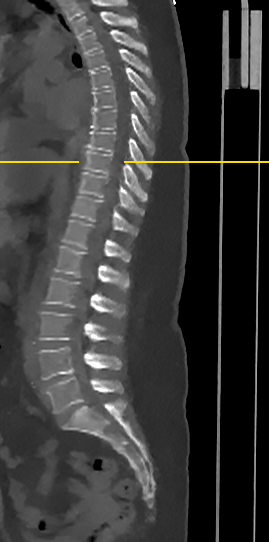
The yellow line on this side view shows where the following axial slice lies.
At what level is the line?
The slice is at T9.
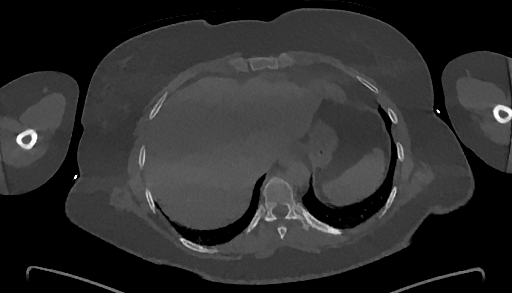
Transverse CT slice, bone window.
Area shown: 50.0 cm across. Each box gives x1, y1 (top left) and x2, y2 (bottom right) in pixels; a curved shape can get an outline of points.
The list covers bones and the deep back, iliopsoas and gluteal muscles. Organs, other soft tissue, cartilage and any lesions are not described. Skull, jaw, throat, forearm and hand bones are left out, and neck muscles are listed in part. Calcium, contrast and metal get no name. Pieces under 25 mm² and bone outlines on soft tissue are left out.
Labeled structures:
- Part of T8: x1=279 y1=228 x2=286 y2=238
- T9 vertebra: x1=262 y1=177 x2=309 y2=230
- Left 5th rib: x1=357 y1=77 x2=377 y2=93
- Left 6th rib: x1=388 y1=109 x2=397 y2=124
- Left 7th rib: x1=397 y1=143 x2=404 y2=162
- Left 8th rib: x1=378 y1=188 x2=396 y2=217
- Left 9th rib: outline 297,204 318,221 337,229 337,233 328,233 312,226 297,211
- Right 5th rib: x1=149 y1=95 x2=165 y2=119
- Right 6th rib: x1=138 y1=146 x2=145 y2=170
- Right 7th rib: x1=146 y1=191 x2=154 y2=213
- Right 8th rib: x1=181 y1=238 x2=217 y2=253
- Right 9th rib: x1=245 y1=205 x2=264 y2=233
- Sternum: x1=248 y1=57 x2=278 y2=69
- Left humerus: x1=494 y1=104 x2=511 y2=123
- Right humerus: x1=15 y1=128 x2=36 y2=149
- Left deep back muscles: x1=286 y1=225 x2=328 y2=248
- Right deep back muscles: x1=240 y1=226 x2=277 y2=251